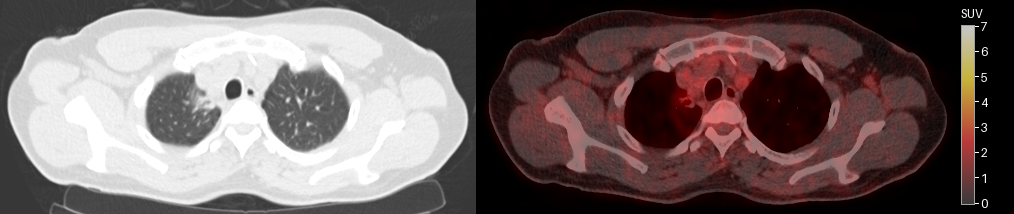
PET/CT with FDG, transverse slice (lung window); CT on the left, PET fused with CT on the right.
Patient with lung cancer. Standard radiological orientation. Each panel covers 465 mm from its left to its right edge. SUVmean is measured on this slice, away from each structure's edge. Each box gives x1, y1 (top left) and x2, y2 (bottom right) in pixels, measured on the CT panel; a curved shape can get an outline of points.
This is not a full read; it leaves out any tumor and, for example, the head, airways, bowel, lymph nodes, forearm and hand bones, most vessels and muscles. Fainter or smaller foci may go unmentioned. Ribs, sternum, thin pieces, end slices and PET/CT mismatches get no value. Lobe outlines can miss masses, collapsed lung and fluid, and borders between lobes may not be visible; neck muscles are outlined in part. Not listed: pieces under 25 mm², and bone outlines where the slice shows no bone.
The slice passes through the chest.
On this slice:
- Left upper lobe: x1=260 y1=64 x2=349 y2=151; SUVmean about 0.5
- Right upper lobe: x1=145 y1=73 x2=219 y2=146; SUVmean about 0.6
- Left deep back muscles: x1=248 y1=144 x2=278 y2=171; SUVmean about 0.8
- Right deep back muscles: x1=204 y1=142 x2=236 y2=171; SUVmean about 0.8
- Left scapula: outline 398,120 404,123 400,130 383,140 366,166 377,175 375,179 362,182 350,167 326,174 313,183 310,181 318,170 369,151 382,126; SUVmean about 0.9
- Right scapula: outline 77,97 85,99 109,136 159,161 165,170 161,171 139,154 117,146 106,149 104,170 89,167 87,163 92,151 87,130 70,122 64,111 66,105; SUVmean about 1.1
- Sternum: x1=210 y1=32 x2=271 y2=58
- Vertebrae (parts of two levels): x1=225 y1=101 x2=261 y2=123 and x1=227 y1=128 x2=235 y2=132 and x1=225 y1=131 x2=259 y2=155 and x1=211 y1=141 x2=219 y2=149 and x1=265 y1=141 x2=275 y2=152; SUVmean about 1.6
- Right ribs: x1=174 y1=48 x2=196 y2=70 and x1=134 y1=79 x2=152 y2=106 and x1=190 y1=120 x2=225 y2=154 and x1=137 y1=127 x2=162 y2=152
- Left ribs: x1=287 y1=51 x2=306 y2=69 and x1=324 y1=58 x2=343 y2=83 and x1=347 y1=101 x2=358 y2=129 and outline 263,119 270,133 293,152 304,155 332,154 312,163 300,163 281,154 262,130